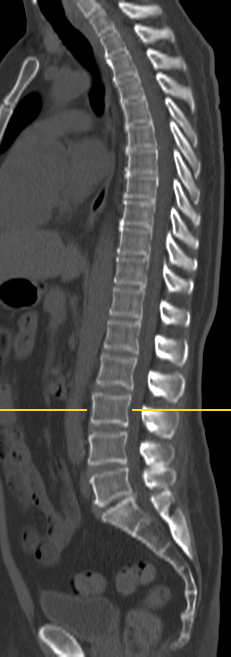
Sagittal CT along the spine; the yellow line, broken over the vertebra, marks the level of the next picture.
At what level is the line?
The line runs through the body of L3.
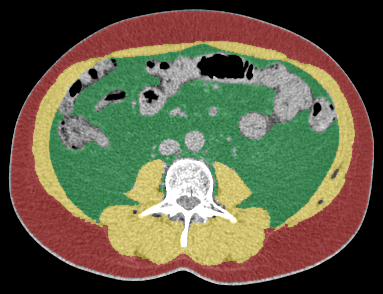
Transverse CT slice, soft-tissue window, with three tissues tinted.
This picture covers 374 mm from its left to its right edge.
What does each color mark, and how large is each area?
Red: subcutaneous fat, 227 cm²
Yellow: skeletal muscle, 158 cm²
Green: visceral fat, 239 cm²